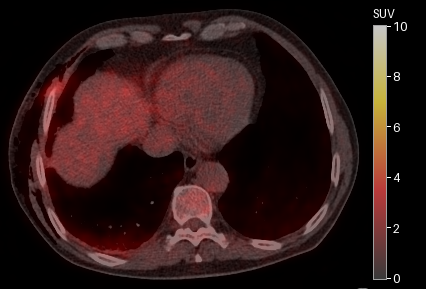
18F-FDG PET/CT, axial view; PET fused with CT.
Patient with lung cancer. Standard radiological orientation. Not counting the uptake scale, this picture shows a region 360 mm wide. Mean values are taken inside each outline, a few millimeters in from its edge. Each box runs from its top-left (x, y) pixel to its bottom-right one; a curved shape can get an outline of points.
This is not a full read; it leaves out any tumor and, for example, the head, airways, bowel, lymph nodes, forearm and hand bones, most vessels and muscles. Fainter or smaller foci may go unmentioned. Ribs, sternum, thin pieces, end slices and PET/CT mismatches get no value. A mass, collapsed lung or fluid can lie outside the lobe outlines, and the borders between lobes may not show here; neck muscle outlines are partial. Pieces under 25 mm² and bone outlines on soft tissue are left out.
Lower chest and upper abdomen.
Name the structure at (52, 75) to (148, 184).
Liver, mean SUV 2.1.
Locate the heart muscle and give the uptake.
At (192, 61) to (255, 143); mean SUV 1.1.
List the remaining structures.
Right atrium: (156, 110) to (185, 141); mean SUV 1.6
Left ventricle: (209, 69) to (248, 128); mean SUV 1.1
IVC: (143, 127) to (178, 157); mean SUV 1.5
Vertebrae (parts of two levels): (164, 185) to (228, 251) and (195, 255) to (200, 261); mean SUV 1.8
Upper lobe of the left lung: (258, 35) to (322, 121); mean SUV 0.3
Middle lobe of the right lung: outline (104, 50) (109, 50) (111, 55) (78, 81) (71, 96) (71, 118) (53, 132) (56, 105) (70, 78) (84, 59) and (47, 138) to (52, 148)
Right ventricle: (156, 55) to (226, 120); mean SUV 1.6
Right ribs: (44, 92) to (54, 134) and (36, 158) to (45, 186) and (49, 210) to (66, 240) and (90, 253) to (126, 265)
Left paraspinal muscles: (203, 242) to (252, 260); mean SUV 0.8
Left ribs: (321, 90) to (332, 134) and (330, 155) to (339, 186) and (303, 205) to (326, 234) and (250, 239) to (280, 249)
Lower lobe of the left lung: (219, 110) to (331, 238); mean SUV 0.4
Lower lobe of the right lung: (47, 145) to (182, 242); mean SUV 0.4
Right paraspinal muscles: (141, 242) to (192, 265); mean SUV 0.9
Aorta: (198, 162) to (229, 192); mean SUV 1.3